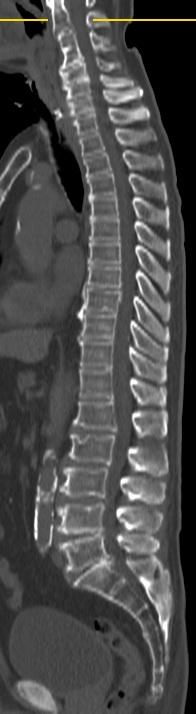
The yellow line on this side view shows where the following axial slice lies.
The line crosses the C2 vertebral body.
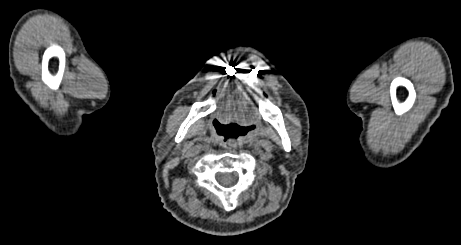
CT, axial slice, soft-tissue window.
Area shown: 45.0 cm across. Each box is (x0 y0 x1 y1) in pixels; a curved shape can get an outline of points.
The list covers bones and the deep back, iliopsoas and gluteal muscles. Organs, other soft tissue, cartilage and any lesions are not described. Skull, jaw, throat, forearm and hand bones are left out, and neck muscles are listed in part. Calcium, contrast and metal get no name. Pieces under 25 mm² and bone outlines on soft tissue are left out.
[{"structure": "C2 vertebra", "location": "(194 154 253 210)"}, {"structure": "left humerus", "location": "(390 76 415 114)"}, {"structure": "right humerus", "location": "(42 44 64 89)"}]